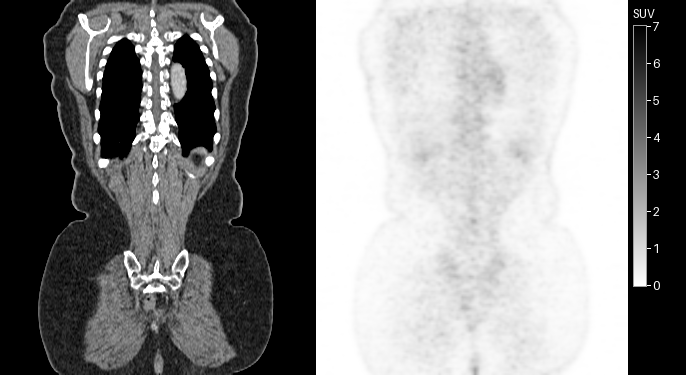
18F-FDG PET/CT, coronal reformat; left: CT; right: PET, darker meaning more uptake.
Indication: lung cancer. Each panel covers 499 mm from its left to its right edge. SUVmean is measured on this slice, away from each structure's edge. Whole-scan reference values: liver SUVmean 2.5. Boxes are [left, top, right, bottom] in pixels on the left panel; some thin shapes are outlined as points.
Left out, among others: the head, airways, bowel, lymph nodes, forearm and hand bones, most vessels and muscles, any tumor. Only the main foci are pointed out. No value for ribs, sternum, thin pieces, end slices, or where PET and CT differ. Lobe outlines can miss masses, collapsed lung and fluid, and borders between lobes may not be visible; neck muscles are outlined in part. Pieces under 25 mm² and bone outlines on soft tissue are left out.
The plane lies in the back part of the trunk.
| Structure | Location | Uptake |
|---|---|---|
| left lower lobe | [173, 37, 214, 153] | SUVmean 0.6, well below the liver |
| right lower lobe | [98, 49, 141, 155] | SUVmean 0.6, well below the liver |
| right upper lobe | [109, 41, 132, 59] | - |
| aorta | [171, 64, 185, 98] | SUVmean 1.7, below the liver |
| left deep back muscles | [159, 146, 194, 273] and [156, 7, 172, 36] | SUVmean 0.9 |
| right deep back muscles | [112, 144, 153, 275] and [134, 9, 150, 42] | SUVmean 0.8 |
| left gluteus maximus | [171, 257, 226, 363] | SUVmean 0.6 |
| right gluteus maximus | [89, 255, 141, 366] | SUVmean 0.7 |
| left ilium | [172, 249, 187, 276] | SUVmean 1.3 |
| right ilium | [123, 249, 139, 275] | SUVmean 1.3 |
| sacrum | [130, 262, 180, 291] | SUVmean 1.1 |
| left scapula | outline 201,15 206,22 213,21 219,15 222,17 221,23 215,28 212,36 217,57 214,57 211,34 203,25 | SUVmean 1.0 |
| right scapula | outline 80,13 86,17 89,27 96,32 99,28 102,30 107,21 110,21 106,31 96,33 89,41 88,78 91,79 89,89 85,85 85,56 89,36 79,21 | SUVmean 1.1 |
| vertebrae (parts of 14 levels) | [150, 11, 153, 16] and [151, 19, 155, 25] and [151, 28, 157, 36] and [164, 32, 169, 40] and [138, 34, 143, 42] and [146, 37, 163, 46] and [140, 47, 152, 57] and [156, 47, 167, 55] and [146, 56, 150, 66] and [159, 56, 163, 66] and [148, 73, 150, 81] and [159, 73, 163, 83] and [147, 86, 151, 96] and [159, 88, 165, 96] and [146, 101, 151, 108] and [161, 101, 165, 110] and [143, 111, 153, 132] and [160, 112, 169, 132] and [140, 133, 169, 151] and [143, 148, 145, 151] and [164, 150, 166, 155] and [152, 156, 157, 168] and [153, 172, 157, 185] and [153, 189, 157, 203] | SUVmean 1.4 |
| right ribs | [109, 34, 136, 42] and [135, 45, 141, 51] and [103, 47, 111, 53] and [140, 58, 144, 65] and [100, 60, 105, 66] and [142, 69, 146, 80] and [98, 71, 102, 80] and [143, 82, 146, 91] and [96, 88, 100, 96] and [141, 97, 145, 104] and [96, 109, 99, 119] and [140, 112, 144, 121] and [94, 133, 99, 143] and [132, 135, 139, 145] and [100, 159, 108, 166] | - |
| left ribs | [171, 32, 183, 40] and [190, 34, 200, 40] and [167, 45, 172, 51] and [199, 45, 205, 51] and [164, 58, 168, 63] and [205, 58, 210, 65] and [164, 69, 168, 80] and [209, 71, 214, 80] and [164, 82, 168, 93] and [211, 88, 215, 98] and [165, 96, 169, 106] and [214, 109, 218, 121] and [168, 112, 175, 125] and [213, 133, 219, 143] and [172, 135, 179, 145] and [205, 157, 212, 164] | - |